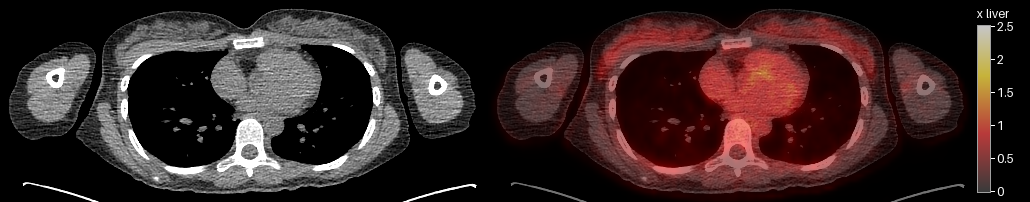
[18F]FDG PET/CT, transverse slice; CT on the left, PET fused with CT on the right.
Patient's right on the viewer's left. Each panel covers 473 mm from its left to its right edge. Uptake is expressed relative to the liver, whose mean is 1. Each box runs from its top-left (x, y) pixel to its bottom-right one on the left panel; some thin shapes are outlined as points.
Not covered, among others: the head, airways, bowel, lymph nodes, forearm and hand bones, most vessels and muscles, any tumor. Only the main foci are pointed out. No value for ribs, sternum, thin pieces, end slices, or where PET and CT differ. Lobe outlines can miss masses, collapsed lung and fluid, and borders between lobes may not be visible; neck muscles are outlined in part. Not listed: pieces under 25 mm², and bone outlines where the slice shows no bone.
Chest.
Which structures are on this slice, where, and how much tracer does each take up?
Structures:
Left lower lobe: (272, 73) to (372, 164); mean uptake 0.3 times the liver's
Right lower lobe: (129, 94) to (237, 166); mean uptake 0.3 times the liver's
Right middle lobe: (127, 51) to (225, 104); mean uptake 0.2 times the liver's
Left upper lobe: (302, 47) to (366, 96); mean uptake 0.2 times the liver's
Myocardium: outline (300, 59) (313, 65) (319, 74) (319, 88) (305, 104) (298, 104) (297, 100) (308, 90) (307, 71) (301, 68) (288, 73) (269, 71) (282, 63)
Left atrium: (238, 88) to (296, 113); mean uptake 0.9 times the liver's
Right atrium: (211, 57) to (247, 99); mean uptake 0.8 times the liver's
Left ventricle: (265, 69) to (308, 99); mean uptake 0.9 times the liver's
Right ventricle: (254, 49) to (301, 70); mean uptake 0.8 times the liver's
Aorta: (264, 116) to (285, 135) and (247, 73) to (263, 92); mean uptake 0.8 times the liver's
Left deep back muscles: (255, 166) to (296, 182); mean uptake 0.4 times the liver's
Right deep back muscles: (211, 166) to (245, 182); mean uptake 0.4 times the liver's
Left humerus: (428, 75) to (446, 95); mean uptake 0.2 times the liver's
Right humerus: (46, 68) to (64, 87); mean uptake 0.2 times the liver's
Sternum: (233, 37) to (262, 48)
Vertebrae (parts of two levels): outline (248, 119) (261, 125) (264, 155) (279, 167) (232, 164) (218, 170) (218, 163) (234, 155) (238, 125) and (248, 169) to (251, 176); mean uptake 0.9 times the liver's
Right ribs: (132, 55) to (150, 67) and (121, 75) to (128, 90) and (121, 99) to (127, 118) and (129, 131) to (147, 158) and (166, 166) to (204, 173)
Left ribs: (332, 45) to (353, 51) and (365, 63) to (373, 74) and (372, 86) to (379, 104) and (359, 120) to (374, 148) and (315, 156) to (347, 170)